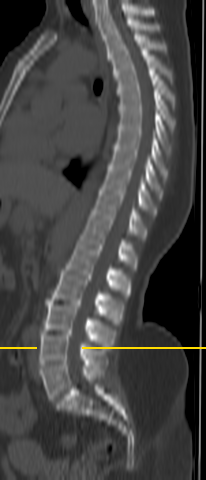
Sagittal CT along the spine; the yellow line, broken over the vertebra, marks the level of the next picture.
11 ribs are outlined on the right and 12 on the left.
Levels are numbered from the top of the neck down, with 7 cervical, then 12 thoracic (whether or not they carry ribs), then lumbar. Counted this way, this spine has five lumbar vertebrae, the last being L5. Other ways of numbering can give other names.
The line crosses the L4 vertebral body.
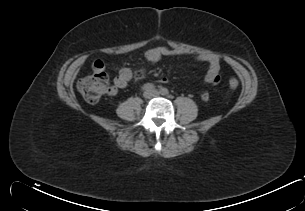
CT, axial slice, soft-tissue window.
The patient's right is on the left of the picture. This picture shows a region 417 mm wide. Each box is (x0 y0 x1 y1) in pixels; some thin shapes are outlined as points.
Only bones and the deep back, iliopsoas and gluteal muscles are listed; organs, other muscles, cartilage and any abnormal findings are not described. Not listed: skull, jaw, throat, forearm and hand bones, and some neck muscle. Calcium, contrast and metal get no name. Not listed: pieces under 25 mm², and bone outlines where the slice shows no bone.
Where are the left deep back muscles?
At (162 130 196 156).
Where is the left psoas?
At (175 97 196 122).
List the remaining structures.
Right deep back muscles: (116 129 153 155)
Part of L3: (155 143 160 149)
L4 vertebra: outline 155,98 163,98 171,103 174,122 184,128 176,126 170,130 162,126 157,138 154,129 141,124 135,125 145,115 149,102
Right psoas: (118 97 142 119)